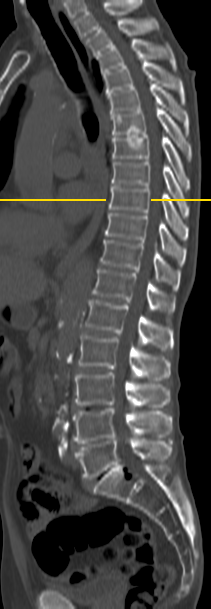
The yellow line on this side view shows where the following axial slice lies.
The slice is at T9.
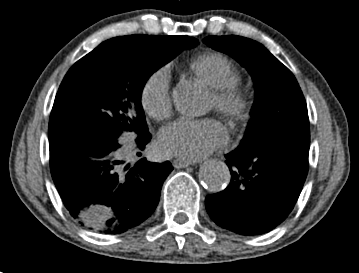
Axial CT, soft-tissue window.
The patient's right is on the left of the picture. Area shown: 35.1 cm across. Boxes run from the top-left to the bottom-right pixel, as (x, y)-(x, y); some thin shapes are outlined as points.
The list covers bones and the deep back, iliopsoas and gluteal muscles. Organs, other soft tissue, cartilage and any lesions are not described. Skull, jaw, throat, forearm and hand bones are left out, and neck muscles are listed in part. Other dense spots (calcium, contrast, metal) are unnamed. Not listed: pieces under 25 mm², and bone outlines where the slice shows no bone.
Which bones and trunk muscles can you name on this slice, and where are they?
The part of T8 is at (177, 236)-(183, 247). T9 at (146, 173)-(214, 243). Left rib 5 at outline (265, 39) (274, 41) (283, 55) (289, 60) (289, 63) (293, 65) (296, 72) (290, 70) (273, 52) (270, 52) (263, 45). Left rib 6: (307, 99)-(316, 123). The left rib 7 is at (309, 142)-(317, 167). Left rib 8: (295, 184)-(309, 216). Left rib 9: (246, 230)-(283, 244). Right rib 5: (72, 40)-(93, 61). Right rib 6: (44, 85)-(55, 115). The right rib 7 is at (41, 134)-(48, 164). The right rib 8 is at (47, 182)-(63, 218). The right rib 9 is at (83, 232)-(120, 244). Sternum: (164, 21)-(201, 34). The left paraspinal muscles are at (186, 236)-(229, 255). The right paraspinal muscles are at (133, 236)-(174, 252).